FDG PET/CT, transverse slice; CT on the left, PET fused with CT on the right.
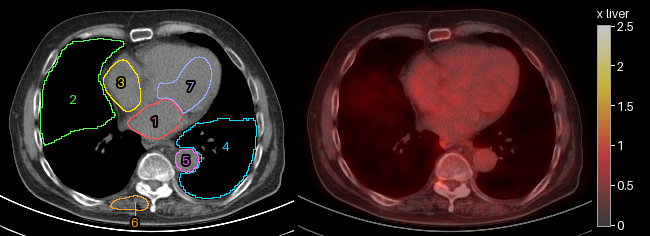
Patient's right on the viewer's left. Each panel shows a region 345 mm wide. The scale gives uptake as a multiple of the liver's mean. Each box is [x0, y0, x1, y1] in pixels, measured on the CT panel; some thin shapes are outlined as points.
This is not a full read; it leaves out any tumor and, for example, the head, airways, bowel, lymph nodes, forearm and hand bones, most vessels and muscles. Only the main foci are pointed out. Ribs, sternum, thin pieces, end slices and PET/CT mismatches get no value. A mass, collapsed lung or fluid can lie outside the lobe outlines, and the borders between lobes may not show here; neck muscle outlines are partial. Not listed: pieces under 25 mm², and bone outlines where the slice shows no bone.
The slice passes through the chest.
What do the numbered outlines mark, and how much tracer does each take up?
1: left atrium, mean uptake 0.7 times the liver's
2: right middle lobe, mean uptake 0.3 times the liver's
3: right atrium, mean uptake 0.7 times the liver's
4: left lower lobe, mean uptake 0.2 times the liver's
5: aorta, mean uptake 0.7 times the liver's
6: right deep back muscles, mean uptake 0.3 times the liver's
7: left ventricle, mean uptake 0.6 times the liver's
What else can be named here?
Right lower lobe: [44, 116, 143, 197]; mean uptake 0.3 times the liver's
Left upper lobe: outline 185,34 205,35 223,49 246,82 253,117 217,117 199,122 220,92 224,67 210,47 186,39; mean uptake 0.2 times the liver's
Myocardium: outline 197,49 206,50 214,56 219,66 220,80 211,103 195,117 187,118 185,113 205,97 210,87 212,68 208,60 203,56 194,56 172,81 162,82 159,79 181,57; mean uptake 0.6 times the liver's
Right ventricle: [127, 44, 190, 80]; mean uptake 0.5 times the liver's
Left deep back muscles: [157, 199, 196, 214]; mean uptake 0.4 times the liver's
Sternum: [130, 29, 152, 41]
Vertebrae (parts of three levels): [138, 153, 173, 182] and [138, 183, 148, 188] and [157, 184, 169, 190] and outline 137,185 152,192 171,191 167,196 160,196 152,203 147,195 136,190 and [151, 204, 154, 210]; mean uptake 0.6 times the liver's
Right ribs: [43, 54, 56, 73] and [34, 92, 40, 114] and [35, 131, 42, 149] and [41, 160, 58, 185] and [74, 193, 101, 205]
Left ribs: [227, 50, 243, 68] and [248, 80, 257, 100] and [256, 115, 262, 135] and [254, 147, 261, 167] and [224, 179, 250, 203]